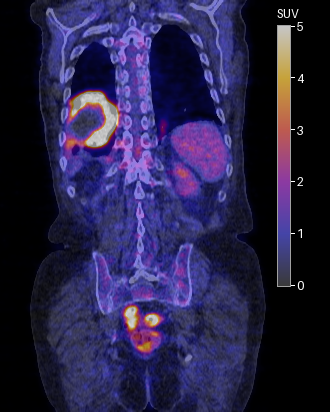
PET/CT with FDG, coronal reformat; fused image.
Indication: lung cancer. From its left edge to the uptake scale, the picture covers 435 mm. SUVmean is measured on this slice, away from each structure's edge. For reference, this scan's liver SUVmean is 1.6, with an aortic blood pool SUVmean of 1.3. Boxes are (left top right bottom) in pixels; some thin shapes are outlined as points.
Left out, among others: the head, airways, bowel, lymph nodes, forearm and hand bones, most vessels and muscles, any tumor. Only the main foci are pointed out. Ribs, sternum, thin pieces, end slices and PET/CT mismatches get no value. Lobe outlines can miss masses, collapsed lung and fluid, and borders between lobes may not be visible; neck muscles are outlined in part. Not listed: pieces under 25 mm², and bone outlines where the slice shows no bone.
The plane lies in the back part of the trunk.
| Structure | Location | Uptake |
|---|---|---|
| left kidney | (174 163 199 194) | SUVmean about 2.1, above the liver |
| liver | (70 163 80 173) | - |
| left lower lobe | (150 32 219 132) | SUVmean about 0.4, well below the liver |
| right lower lobe | (71 47 113 96) and (91 150 107 156) | SUVmean about 0.4, well below the liver |
| left upper lobe | outline 164,26 174,26 188,37 198,58 198,65 201,70 193,65 193,52 188,46 178,42 172,36 161,33 161,28 | - |
| right upper lobe | (89 45 94 48) | - |
| spleen | (171 124 225 181) | SUVmean about 1.7, similar to the liver |
| left deep back muscles | (144 187 174 261) and (135 0 154 23) | SUVmean about 0.7 |
| right deep back muscles | (100 187 134 272) and (108 2 129 33) | SUVmean about 0.7 |
| left gluteus maximus | (178 275 246 405) | SUVmean about 0.5 |
| right gluteus maximus | (50 275 120 411) | SUVmean about 0.5 |
| left gluteus medius | (191 251 210 293) | SUVmean about 0.8 |
| right gluteus medius | (85 260 94 284) | SUVmean about 0.8 |
| left ilium | (172 243 192 306) | SUVmean about 1.4 |
| left ischium | (184 356 190 360) | - |
| right ilium | (93 251 113 314) | SUVmean about 1.2 |
| sacrum | (110 270 174 310) | SUVmean about 1.2 |
| left scapula | outline 213,0 222,0 215,9 212,18 217,26 217,42 221,52 221,68 226,79 226,93 221,93 220,91 220,52 216,46 216,28 211,23 207,12 192,6 194,4 195,6 209,6 | SUVmean about 0.9 |
| right scapula | outline 48,7 52,9 56,20 68,28 77,26 86,19 88,21 83,25 79,25 66,37 63,47 62,81 60,80 60,71 64,37 59,26 50,20 46,14 | SUVmean about 0.9 |
| vertebrae (parts of 16 levels) | (130 2 133 12) and (128 17 135 27) and (123 22 151 38) and (110 24 117 33) and (114 39 129 51) and (132 39 143 48) and (118 51 125 65) and (136 52 140 66) and (123 69 127 83) and (137 71 144 83) and (125 86 129 96) and (138 86 146 98) and (125 101 129 111) and (141 101 146 111) and (123 116 130 130) and (141 116 146 128) and (122 131 131 156) and (140 133 149 149) and (119 152 153 181) and (125 172 129 183) and (147 172 155 186) and (158 178 169 184) and (134 182 143 198) and (106 184 111 188) and (151 193 153 198) and (136 202 143 218) and (137 219 143 235) and (137 236 141 252) and (134 255 141 267) | SUVmean about 1.4 |
| right ribs | (84 24 108 36) and (102 37 113 46) and (71 47 84 59) and (111 52 117 63) and (65 67 74 81) and (116 67 120 80) and (117 82 122 93) and (64 88 70 102) and (118 99 122 109) and (62 109 67 123) and (117 116 121 126) and (59 133 64 145) and (114 139 120 147) and (60 157 66 169) and (106 165 116 175) and (67 185 74 196) | - |
| left ribs | (160 13 188 23) and (152 26 159 33) and (189 34 201 48) and (145 37 150 46) and (199 52 207 65) and (142 52 148 63) and (142 66 148 76) and (204 71 211 83) and (147 84 149 91) and (210 90 217 102) and (149 99 151 109) and (216 109 223 123) and (149 114 153 124) and (224 135 229 147) and (152 137 156 145) and (155 161 162 169) and (226 165 231 175) and (218 189 225 199) | - |
Increased uptake in the chest, right of the midline, next to the right lower lobe covers (68 90 119 147) (peak over SUV 5, where the scale ends). Focal uptake in the lower chest or upper abdomen, right of the midline, next to a right rib, at (67 139 74 139): peak SUV 2.9 in this picture.
There is also increased uptake at (145 315 157 325) (peak over SUV 5, where the scale ends), outside the named organs. Uptake is also increased at (125 307 136 329) (peak over SUV 5, where the scale ends).